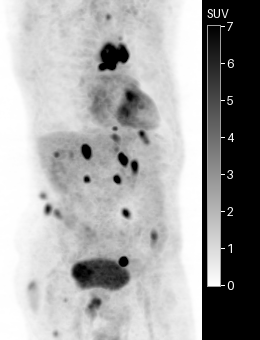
FDG PET maximum intensity projection (MIP), right anterior oblique view, rotated 35°, shoulders to thighs, in inverted gray scale.
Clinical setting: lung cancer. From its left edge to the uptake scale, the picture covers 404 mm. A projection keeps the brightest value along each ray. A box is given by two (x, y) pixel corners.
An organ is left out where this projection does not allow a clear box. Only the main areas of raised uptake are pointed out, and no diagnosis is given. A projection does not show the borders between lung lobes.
Heart (84, 74)-(163, 132): peak above SUV 7, the top of the scale. The liver is at (37, 129)-(147, 198), projected value about SUV 2.3. The left kidney is at (108, 137)-(144, 195), peak above SUV 7, the top of the scale. The right kidney is at (44, 143)-(89, 196), peak above SUV 7, the top of the scale. The urinary bladder is at (71, 255)-(132, 294), peak above SUV 7, the top of the scale.
An area of increased uptake lies in the chest, near the midline, covering (95, 41)-(129, 72); peak above SUV 7, the top of the scale. Focal uptake over the pancreas, at (129, 159)-(138, 174): peak above SUV 7, the top of the scale. Focal uptake over the left gluteus medius, at (121, 209)-(131, 217): peak above SUV 7, the top of the scale. A focus of increased uptake lies over the right iliopsoas, at (82, 174)-(91, 183); peak above SUV 7, the top of the scale. There is a focus of increased uptake over the spleen (peak above SUV 7, the top of the scale), at (139, 130)-(148, 143). A focus of increased uptake lies in the chest, right of the midline, at (111, 126)-(118, 131); peak SUV 5.5 in this picture.
Further areas of uptake project over the abdomen or pelvis at (87, 297)-(101, 310), (70, 261)-(81, 281), (45, 204)-(51, 213) and (150, 233)-(157, 240); highest among them: peak above SUV 7, the top of the scale.